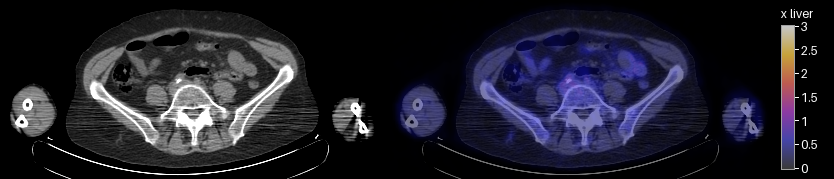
18F-FDG PET/CT, axial view; CT on the left, PET fused with CT on the right.
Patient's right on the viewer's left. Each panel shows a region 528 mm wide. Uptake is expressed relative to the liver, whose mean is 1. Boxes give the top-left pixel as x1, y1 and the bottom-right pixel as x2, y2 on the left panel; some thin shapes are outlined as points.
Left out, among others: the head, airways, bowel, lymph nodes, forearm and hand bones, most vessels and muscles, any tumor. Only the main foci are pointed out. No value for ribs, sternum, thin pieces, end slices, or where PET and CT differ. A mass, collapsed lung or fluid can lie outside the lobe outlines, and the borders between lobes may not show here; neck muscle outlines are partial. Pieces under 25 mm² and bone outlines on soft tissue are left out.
Level of the iliac crests.
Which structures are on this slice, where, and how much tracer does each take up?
Left common iliac artery: x1=194 y1=78 x2=201 y2=83. Right common iliac artery: x1=175 y1=74 x2=184 y2=82. Left common iliac vein at x1=180 y1=80 x2=192 y2=84. The right common iliac vein is at x1=169 y1=83 x2=176 y2=93. The left deep back muscles are at x1=200 y1=127 x2=229 y2=150, mean uptake 0.3 times the liver's. Right deep back muscles, x1=159 y1=126 x2=190 y2=153, mean uptake 0.3 times the liver's. Left gluteus medius, outline 279,89 282,89 282,94 274,106 248,128 246,125 252,114, mean uptake 0.3 times the liver's. Right gluteus medius at outline 104,106 116,110 131,121 138,129 138,132 131,130 112,117. The left psoas is at x1=213 y1=81 x2=233 y2=101, mean uptake 0.3 times the liver's. Right psoas, x1=147 y1=86 x2=166 y2=105, mean uptake 0.3 times the liver's. The left ilium is at outline 285,66 289,66 292,71 291,79 253,110 243,126 243,134 234,142 229,128 236,111 267,89, mean uptake 0.5 times the liver's. Right ilium outline 93,83 100,84 123,106 147,118 156,131 157,136 154,142 147,141 142,131 117,109 94,98 90,91: mean uptake 0.5 times the liver's. The vertebra is at outline 188,85 199,87 225,111 211,113 203,107 183,108 180,111 192,121 198,119 203,113 208,122 197,131 195,144 191,143 192,134 184,123 177,118 161,118 161,115 170,108 177,91, mean uptake 0.6 times the liver's.